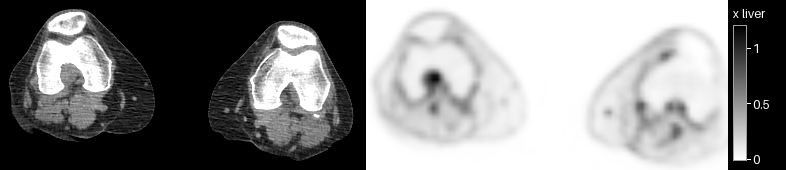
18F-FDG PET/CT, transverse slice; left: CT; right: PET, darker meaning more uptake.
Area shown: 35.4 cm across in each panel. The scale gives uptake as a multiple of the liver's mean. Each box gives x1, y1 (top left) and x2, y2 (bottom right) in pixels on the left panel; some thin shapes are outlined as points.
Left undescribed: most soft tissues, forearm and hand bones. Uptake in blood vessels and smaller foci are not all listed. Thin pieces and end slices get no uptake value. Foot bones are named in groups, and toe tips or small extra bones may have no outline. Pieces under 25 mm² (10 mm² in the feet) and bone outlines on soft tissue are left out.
At or near the knees.
The left femur is at x1=250 y1=48 x2=329 y2=112, about 0.2 x liver. Right femur, x1=36 y1=36 x2=111 y2=94, about 0.1 x liver. Left kneecap x1=278 y1=25 x2=315 y2=48: about 0.2 x liver. Right kneecap x1=48 y1=12 x2=84 y2=35: about 0.1 x liver.
There is a focus of increased uptake in the right knee region, next to the right femur (peak above the display maximum of 1.2 x liver), at x1=61 y1=73 x2=74 y2=86. Blood vessels and other physiologic uptake can look like this, as can disease.